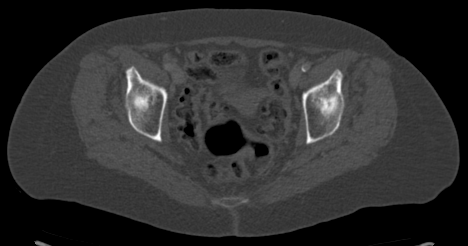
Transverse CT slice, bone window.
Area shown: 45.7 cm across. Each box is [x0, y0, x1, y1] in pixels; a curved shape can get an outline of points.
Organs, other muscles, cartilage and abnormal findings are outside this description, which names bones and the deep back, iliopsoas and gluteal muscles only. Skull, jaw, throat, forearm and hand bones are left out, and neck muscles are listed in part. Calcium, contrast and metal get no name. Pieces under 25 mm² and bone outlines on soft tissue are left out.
Pelvis.
The left iliac bone and acetabulum are at [302, 69, 344, 144]. Right iliac bone and acetabulum at [125, 66, 167, 141]. The coccyx or lowest sacrum is at [216, 197, 246, 207]. The left gluteus maximus is at outline 367,139 379,142 375,155 366,164 337,173 292,198 267,201 263,196 276,180 310,165 334,149. Right gluteus maximus at outline 83,128 149,152 190,180 201,191 201,204 179,201 138,176 97,161 83,144. Left gluteus medius: [345, 71, 393, 141]. The right gluteus medius is at [73, 71, 119, 138]. Left gluteus minimus at outline 354,71 361,72 363,76 359,85 361,101 346,130 336,135 353,90. The right gluteus minimus is at outline 105,66 112,66 113,82 130,128 120,122 106,98 102,82. Left iliopsoas muscle: [303, 52, 352, 84]. Right iliopsoas muscle at [119, 49, 166, 84].